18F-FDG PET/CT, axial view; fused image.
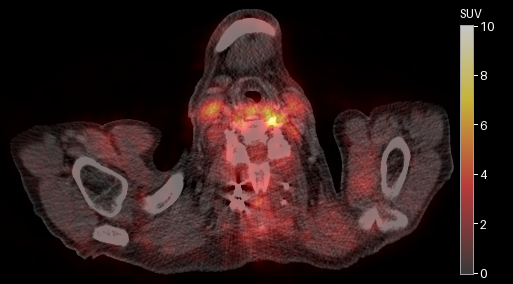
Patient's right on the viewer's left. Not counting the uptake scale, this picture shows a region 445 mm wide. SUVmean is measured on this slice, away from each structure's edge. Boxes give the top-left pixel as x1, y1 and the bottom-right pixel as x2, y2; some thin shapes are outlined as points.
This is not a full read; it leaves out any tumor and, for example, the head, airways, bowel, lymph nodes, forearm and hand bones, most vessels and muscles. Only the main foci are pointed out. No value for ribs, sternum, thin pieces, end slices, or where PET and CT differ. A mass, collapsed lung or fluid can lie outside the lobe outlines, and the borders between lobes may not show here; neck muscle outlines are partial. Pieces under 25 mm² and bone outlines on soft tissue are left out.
Level of the middle cervical spine.
Left clavicle at x1=358 y1=208 x2=375 y2=227. The right clavicle is at x1=131 y1=172 x2=182 y2=214, SUVmean 0.6. Left humerus x1=380 y1=136 x2=409 y2=202: SUVmean 0.5. Right humerus x1=72 y1=156 x2=127 y2=217: SUVmean 0.3. Left scapula x1=374 y1=200 x2=406 y2=230: SUVmean 0.8. The right scapula is at x1=94 y1=224 x2=127 y2=245, SUVmean 0.6. Cervical vertebrae (parts of three levels) x1=224 y1=118 x2=280 y2=140 and x1=267 y1=130 x2=288 y2=157 and x1=227 y1=136 x2=248 y2=163 and x1=247 y1=162 x2=268 y2=192: SUVmean 1.9.
There is a focus of increased uptake at the level of the middle of the neck, near the midline, next to the spine (peak SUV 8.8 in this picture), at x1=233 y1=105 x2=288 y2=127. A focus of increased uptake lies at the level of the middle of the neck, far right of the midline, at x1=202 y1=102 x2=221 y2=117; peak SUV 5.9 in this picture. There is a focus of increased uptake at the level of the middle of the neck, left of the midline, in front of the spine (peak SUV 4.7 in this picture), at x1=288 y1=102 x2=296 y2=110. Focal uptake at the level of the middle of the neck, left of the midline, beside the spine, at x1=289 y1=127 x2=295 y2=134: peak SUV 4.6 in this picture.